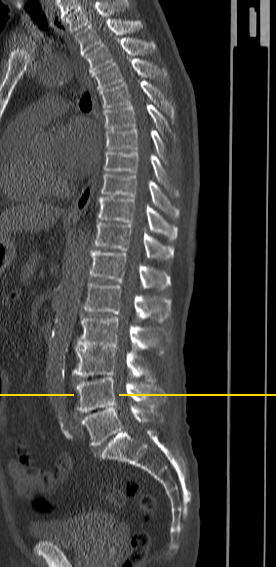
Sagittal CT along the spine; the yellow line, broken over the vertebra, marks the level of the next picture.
The line runs through the body of L4.
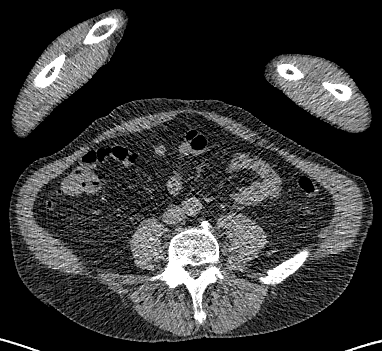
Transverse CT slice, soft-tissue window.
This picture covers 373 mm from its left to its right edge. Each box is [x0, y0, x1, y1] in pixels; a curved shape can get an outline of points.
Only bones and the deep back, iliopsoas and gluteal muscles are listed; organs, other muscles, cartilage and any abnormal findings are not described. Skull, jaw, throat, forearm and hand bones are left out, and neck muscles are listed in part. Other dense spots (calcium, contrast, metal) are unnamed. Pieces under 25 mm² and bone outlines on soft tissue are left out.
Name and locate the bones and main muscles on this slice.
| Structure | Location |
|---|---|
| L4 | [153, 228, 218, 320] |
| left iliac bone | [262, 252, 306, 283] |
| left paraspinal muscles | [205, 281, 264, 329] |
| right paraspinal muscles | [131, 284, 192, 331] |
| left psoas muscle | [221, 213, 263, 263] |
| right psoas muscle | [133, 221, 163, 266] |